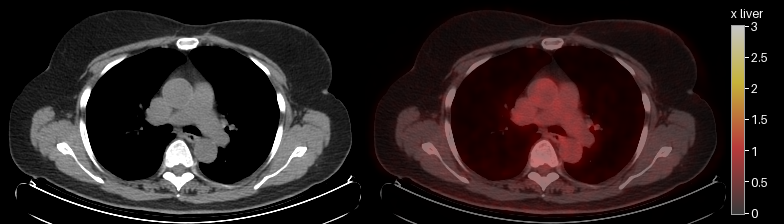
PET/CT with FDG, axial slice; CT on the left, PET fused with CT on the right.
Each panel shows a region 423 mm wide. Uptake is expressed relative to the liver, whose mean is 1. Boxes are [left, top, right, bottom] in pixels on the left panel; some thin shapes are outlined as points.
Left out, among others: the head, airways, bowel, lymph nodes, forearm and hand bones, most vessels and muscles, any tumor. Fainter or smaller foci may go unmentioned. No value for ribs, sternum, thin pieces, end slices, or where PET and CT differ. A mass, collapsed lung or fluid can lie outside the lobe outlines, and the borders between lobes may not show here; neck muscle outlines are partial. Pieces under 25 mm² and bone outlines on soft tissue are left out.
Thoracic level.
[{"structure": "left lower lobe", "location": "[200, 147, 265, 183]", "uptake": "mean uptake 0.3 times the liver's"}, {"structure": "right lower lobe", "location": "[104, 134, 174, 179]", "uptake": "mean uptake 0.3 times the liver's"}, {"structure": "left upper lobe", "location": "[189, 47, 278, 155]", "uptake": "mean uptake 0.2 times the liver's"}, {"structure": "right upper lobe", "location": "[87, 48, 185, 164]", "uptake": "mean uptake 0.2 times the liver's"}, {"structure": "aorta", "location": "[163, 78, 191, 105] and [193, 139, 217, 162]", "uptake": "mean uptake 0.7 times the liver's"}, {"structure": "pulmonary artery", "location": "[172, 85, 225, 143]", "uptake": "mean uptake 0.7 times the liver's"}, {"structure": "left deep back muscles", "location": "[183, 181, 207, 195]", "uptake": "mean uptake 0.3 times the liver's"}, {"structure": "right deep back muscles", "location": "[147, 180, 174, 194]", "uptake": "mean uptake 0.3 times the liver's"}, {"structure": "left scapula", "location": "outline 297,147 305,147 305,151 300,156 292,157 281,170 267,178 255,188 255,186 266,176 279,170 288,161"}, {"structure": "right scapula", "location": "outline 63,142 69,146 79,163 90,173 100,178 102,182 96,180 84,170 72,155 63,153 59,150 57,145"}, {"structure": "sternum", "location": "[177, 38, 198, 49]"}, {"structure": "vertebra", "location": "[166, 141, 192, 166] and [163, 173, 193, 189]", "uptake": "mean uptake 0.6 times the liver's"}, {"structure": "right ribs", "location": "[101, 58, 122, 74] and [81, 88, 89, 107] and outline 81,121 85,127 87,140 92,154 100,170 92,161 83,142 80,128"}, {"structure": "left ribs", "location": "[251, 58, 269, 75] and [277, 94, 284, 112] and [269, 127, 281, 161]"}]